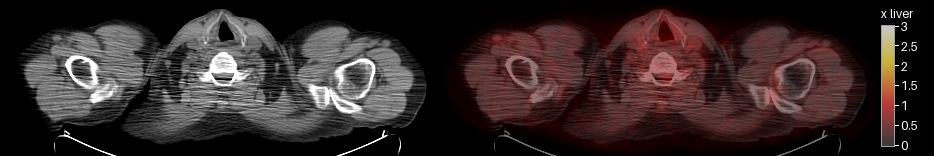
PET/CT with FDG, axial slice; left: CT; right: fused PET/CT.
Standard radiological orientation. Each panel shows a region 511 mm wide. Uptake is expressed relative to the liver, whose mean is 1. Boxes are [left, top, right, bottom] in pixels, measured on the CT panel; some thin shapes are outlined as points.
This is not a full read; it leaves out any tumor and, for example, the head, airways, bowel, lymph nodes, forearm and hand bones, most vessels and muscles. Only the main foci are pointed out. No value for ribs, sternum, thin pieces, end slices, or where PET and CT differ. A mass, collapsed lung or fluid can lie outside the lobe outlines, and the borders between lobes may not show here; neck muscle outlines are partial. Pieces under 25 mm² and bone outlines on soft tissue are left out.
Lower neck.
| Structure | Location | Uptake |
|---|---|---|
| left paraspinal muscles (part) | [230, 85, 250, 107] | about 0.4 x liver |
| right paraspinal muscles (part) | [192, 86, 214, 106] | about 0.4 x liver |
| left clavicle | [309, 86, 329, 105] | - |
| left humerus | [336, 58, 375, 100] | about 0.2 x liver |
| right humerus | [66, 55, 99, 90] | about 0.3 x liver |
| left scapula | [329, 87, 359, 112] | about 0.3 x liver |
| right scapula | [91, 83, 115, 101] | - |
| cervical vertebrae (parts of two levels) | [211, 53, 233, 71] and outline 234,62 238,72 248,69 251,71 244,78 236,79 229,85 217,85 211,80 202,80 198,76 197,72 207,72 211,66 215,71 210,74 215,81 226,85 234,76 233,72 228,71 | - |